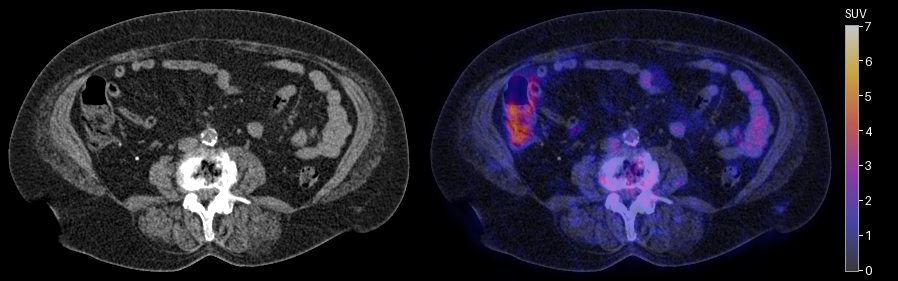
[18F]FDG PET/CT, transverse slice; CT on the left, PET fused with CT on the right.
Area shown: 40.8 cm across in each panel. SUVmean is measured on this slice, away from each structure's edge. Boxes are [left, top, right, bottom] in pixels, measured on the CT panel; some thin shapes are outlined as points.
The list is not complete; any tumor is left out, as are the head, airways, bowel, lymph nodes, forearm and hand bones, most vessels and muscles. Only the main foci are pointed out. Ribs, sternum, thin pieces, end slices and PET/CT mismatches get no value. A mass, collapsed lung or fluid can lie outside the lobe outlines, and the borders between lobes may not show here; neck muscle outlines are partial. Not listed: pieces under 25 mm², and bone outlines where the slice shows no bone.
Abdomen.
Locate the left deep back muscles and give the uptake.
At [217, 205, 276, 250]; SUVmean 0.8.
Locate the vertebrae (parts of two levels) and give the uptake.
Outline 221,154 226,154 235,167 235,179 229,185 229,192 249,202 235,201 228,213 226,203 216,199 221,190 215,184 223,184 219,179 223,170 216,167 216,157 and [176, 159, 205, 190] and [183, 194, 195, 207] and outline 192,200 204,211 208,210 213,202 222,203 225,212 215,212 212,216 212,239 206,239 203,220 189,209; SUVmean 1.6.
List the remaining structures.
Right deep back muscles: [142, 209, 201, 248]; SUVmean 0.9
Aorta: [200, 128, 217, 145]; SUVmean 1.6
Right psoas: [151, 157, 173, 194]; SUVmean 1.0
Inferior vena cava: [178, 137, 197, 150]
Left psoas: [231, 148, 264, 191]; SUVmean 0.9
There is increased uptake outside the named organs at [87, 117, 102, 140] and [87, 104, 93, 115] (brightest of these: peak SUV 4.8 in this picture).